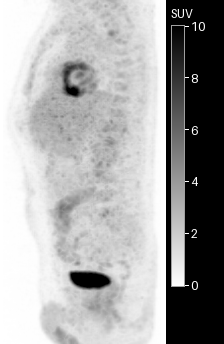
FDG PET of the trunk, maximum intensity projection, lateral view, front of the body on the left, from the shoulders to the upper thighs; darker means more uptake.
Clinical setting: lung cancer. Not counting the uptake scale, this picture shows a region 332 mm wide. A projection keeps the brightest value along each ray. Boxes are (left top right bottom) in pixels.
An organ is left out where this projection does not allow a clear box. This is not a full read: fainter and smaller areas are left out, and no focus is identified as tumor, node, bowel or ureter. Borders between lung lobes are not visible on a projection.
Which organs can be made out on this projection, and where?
Heart, (41 49 103 99), peak over SUV 10, where the scale ends. Liver, (25 78 119 162), projected value about SUV 3.0. Urinary bladder (66 269 113 291): peak over SUV 10, where the scale ends. Kidney region (86 119 124 188): peak SUV 4.8 in this picture.
There is a focus of increased uptake at the level of the chest (peak SUV 4.8 in this picture), at (107 29 116 36). A focus of increased uptake lies at the level of the region below the hip bones, at (55 328 62 338); peak SUV 4.4 in this picture.
Further increased uptake at (57 196 79 225) (peak SUV 5.4 in this picture) lies outside the named organs, though on this projection it may overlap them.